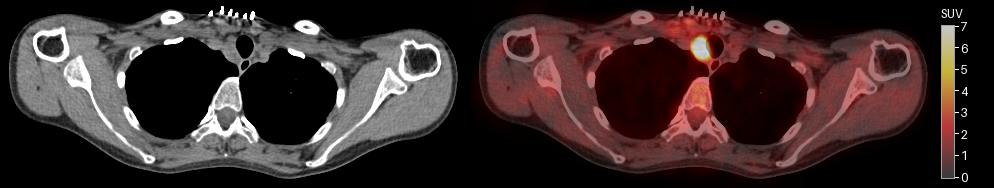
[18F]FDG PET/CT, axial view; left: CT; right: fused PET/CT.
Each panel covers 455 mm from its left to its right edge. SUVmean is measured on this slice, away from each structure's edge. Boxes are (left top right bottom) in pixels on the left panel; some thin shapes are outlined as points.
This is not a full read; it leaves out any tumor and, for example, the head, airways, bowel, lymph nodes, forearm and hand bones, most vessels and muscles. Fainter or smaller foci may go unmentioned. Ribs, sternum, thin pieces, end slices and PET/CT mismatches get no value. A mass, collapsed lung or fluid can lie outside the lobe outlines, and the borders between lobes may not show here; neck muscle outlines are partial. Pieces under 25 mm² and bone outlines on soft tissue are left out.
Thoracic level.
Left upper lobe (240 51 335 143): SUVmean 0.4. Right upper lobe (127 38 236 137): SUVmean 0.6. Left deep back muscles (230 135 252 153): SUVmean 1.2. Right deep back muscles (196 134 221 153): SUVmean 1.0. Left clavicle at (295 21 318 33). Right clavicle: (160 11 182 23). Left humerus (397 40 440 82): SUVmean 0.6. Right humerus (33 27 69 62): SUVmean 0.8. The left scapula is at outline 388,68 392,68 406,83 405,91 388,94 365,121 331,149 323,162 308,165 322,154 322,148 325,150 365,116, SUVmean 1.6. The right scapula is at outline 78,57 89,75 99,110 124,138 152,156 152,161 146,162 137,152 125,149 123,141 108,129 89,93 69,83 65,68, SUVmean 1.4. Vertebrae (parts of two levels), (213 80 241 111) and outline 214,117 222,132 226,132 238,118 239,123 252,132 255,142 250,142 238,131 231,131 227,136 210,131 201,139 194,139 194,131, SUVmean 2.8. Right ribs: (164 38 183 43) and (130 47 141 59) and (117 72 124 86) and (125 107 139 130) and (200 108 211 124). Left ribs at (288 49 304 57) and (322 63 335 73) and (336 89 343 106) and (241 114 257 137) and (308 123 329 143).
A focus of increased uptake lies in the chest, near the midline, next to the right upper lobe, at (220 35 241 60); peak above SUV 7, the top of the scale.